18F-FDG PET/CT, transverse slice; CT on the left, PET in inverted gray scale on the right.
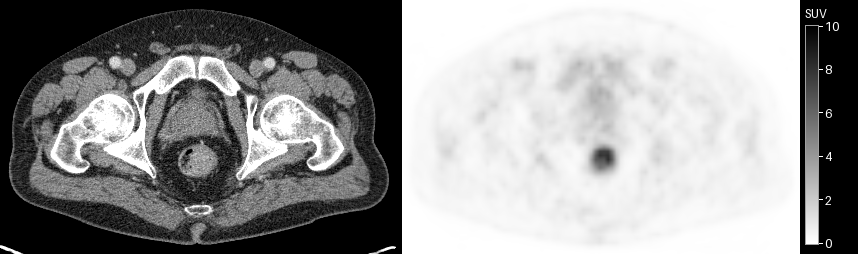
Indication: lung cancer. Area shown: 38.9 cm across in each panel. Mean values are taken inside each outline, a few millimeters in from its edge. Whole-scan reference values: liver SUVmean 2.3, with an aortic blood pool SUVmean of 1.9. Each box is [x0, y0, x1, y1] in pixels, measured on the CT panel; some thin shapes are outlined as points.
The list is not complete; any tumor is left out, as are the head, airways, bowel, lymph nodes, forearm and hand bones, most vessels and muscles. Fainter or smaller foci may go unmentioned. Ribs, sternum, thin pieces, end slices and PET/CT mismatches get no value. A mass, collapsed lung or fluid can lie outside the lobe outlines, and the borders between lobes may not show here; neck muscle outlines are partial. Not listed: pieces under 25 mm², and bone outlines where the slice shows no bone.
Pelvis.
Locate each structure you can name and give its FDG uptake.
[{"structure": "urinary bladder", "location": "[188, 86, 209, 101]"}, {"structure": "left femoral artery", "location": "[263, 58, 275, 69]"}, {"structure": "right femoral artery", "location": "[109, 58, 119, 67]"}, {"structure": "left femoral vein", "location": "[250, 61, 264, 77]"}, {"structure": "right femoral vein", "location": "[120, 59, 135, 73]"}, {"structure": "left gluteus maximus", "location": "[220, 165, 364, 224]", "uptake": "SUVmean about 0.6"}, {"structure": "right gluteus maximus", "location": "[34, 168, 178, 226]", "uptake": "SUVmean about 0.6"}, {"structure": "left iliopsoas", "location": "[268, 68, 313, 104]", "uptake": "SUVmean about 0.7"}, {"structure": "right iliopsoas", "location": "[80, 68, 113, 92]", "uptake": "SUVmean about 0.8"}, {"structure": "left hip bone around the acetabulum", "location": "outline 250,94 256,98 253,123 273,138 286,142 286,150 263,161 239,180 237,173 248,153 246,96", "uptake": "SUVmean about 1.1"}, {"structure": "left pubic bone", "location": "[199, 56, 239, 95]", "uptake": "SUVmean about 2.0"}, {"structure": "right hip bone", "location": "outline 177,56 192,59 195,65 193,77 183,78 165,92 151,93 144,105 145,153 155,170 150,175 114,157 106,152 105,147 136,130 140,116 133,98 134,91 155,78 166,62", "uptake": "SUVmean about 1.4"}, {"structure": "coccyx or lowest sacrum", "location": "[190, 205, 211, 214]"}, {"structure": "left femur", "location": "[259, 94, 343, 169]", "uptake": "SUVmean about 0.6"}, {"structure": "right femur", "location": "[51, 94, 134, 172]", "uptake": "SUVmean about 0.5"}]
Further areas of uptake in the abdomen or pelvis: [190, 146, 212, 170]; peak SUV 8.2 in this picture.